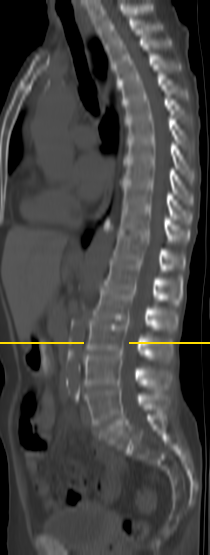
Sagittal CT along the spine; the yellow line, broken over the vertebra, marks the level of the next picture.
Level: L3.
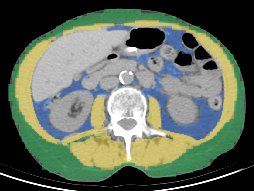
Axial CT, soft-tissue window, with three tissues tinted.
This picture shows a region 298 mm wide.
Body composition at L3:
Green: subcutaneous fat, 92 cm²
Blue: visceral fat, 47 cm²
Yellow: skeletal muscle, 100 cm²